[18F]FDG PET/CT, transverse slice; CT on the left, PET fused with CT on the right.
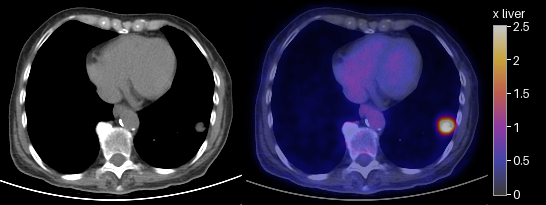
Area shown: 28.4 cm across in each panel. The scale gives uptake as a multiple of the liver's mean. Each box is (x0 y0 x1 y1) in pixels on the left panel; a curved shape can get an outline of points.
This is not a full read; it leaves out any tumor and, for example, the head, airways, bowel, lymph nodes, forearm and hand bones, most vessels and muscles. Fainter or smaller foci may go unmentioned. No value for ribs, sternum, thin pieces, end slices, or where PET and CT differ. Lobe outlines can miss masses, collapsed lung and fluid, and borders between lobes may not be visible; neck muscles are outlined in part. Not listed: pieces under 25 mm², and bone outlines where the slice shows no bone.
The slice passes through the chest.
[{"structure": "left lower lobe", "location": "(134 75 213 167)", "uptake": "mean uptake 0.2 times the liver's"}, {"structure": "right lower lobe", "location": "(26 74 113 173)", "uptake": "mean uptake 0.3 times the liver's"}, {"structure": "right middle lobe", "location": "(29 20 115 80)", "uptake": "mean uptake 0.2 times the liver's"}, {"structure": "left upper lobe", "location": "(161 27 211 82)", "uptake": "mean uptake 0.1 times the liver's"}, {"structure": "myocardium", "location": "outline 156,38 164,39 172,45 177,67 170,89 162,96 148,100 131,88 128,74 140,48"}, {"structure": "right atrium", "location": "(85 60 125 99)", "uptake": "mean uptake 0.7 times the liver's"}, {"structure": "left ventricle", "location": "(135 44 171 93)", "uptake": "mean uptake 0.6 times the liver's"}, {"structure": "right ventricle", "location": "(100 35 151 77)", "uptake": "mean uptake 0.6 times the liver's"}, {"structure": "aorta", "location": "(119 110 138 130)", "uptake": "mean uptake 0.7 times the liver's"}, {"structure": "inferior vena cava", "location": "(97 91 121 103)"}, {"structure": "left deep back muscles", "location": "(123 172 157 186)", "uptake": "mean uptake 0.3 times the liver's"}, {"structure": "right deep back muscles", "location": "(86 174 116 189)", "uptake": "mean uptake 0.4 times the liver's"}, {"structure": "sternum", "location": "(119 28 127 32)"}, {"structure": "vertebra", "location": "(101 126 130 159) and (96 161 141 177)", "uptake": "mean uptake 0.6 times the liver's"}, {"structure": "right ribs", "location": "(36 32 49 49) and (24 66 29 80) and (20 90 24 103) and (22 113 26 127) and (29 146 45 169) and (63 174 82 179)"}, {"structure": "left ribs", "location": "(193 39 206 56) and (214 72 219 86) and (214 93 217 104) and (210 112 214 124) and (192 141 206 163) and (155 169 174 173)"}]
A focus of increased uptake lies in the left lung field, in or next to the left lower lobe, at (192 117 209 134); peak above 2.5 times the liver's mean, the top of the scale.